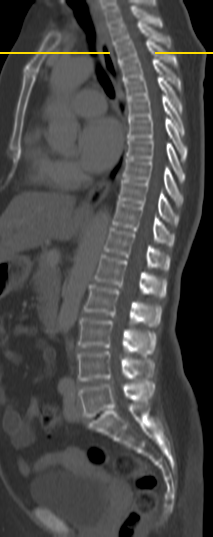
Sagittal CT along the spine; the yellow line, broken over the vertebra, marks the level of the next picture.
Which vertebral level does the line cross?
The line runs through the body of T3.
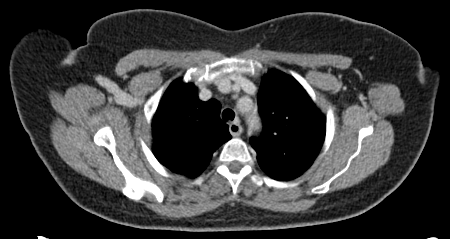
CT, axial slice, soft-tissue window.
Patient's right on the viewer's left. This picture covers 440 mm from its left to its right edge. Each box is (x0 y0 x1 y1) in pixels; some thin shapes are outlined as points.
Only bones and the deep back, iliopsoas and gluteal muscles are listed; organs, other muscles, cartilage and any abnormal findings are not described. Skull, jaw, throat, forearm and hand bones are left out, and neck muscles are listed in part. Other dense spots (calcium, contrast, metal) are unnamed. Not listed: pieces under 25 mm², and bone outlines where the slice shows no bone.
| Structure | Location |
|---|---|
| T3 vertebra | (220 139 250 161) and (217 168 250 191) |
| part of T4 | (252 177 262 184) |
| left 2nd rib | (291 72 315 100) |
| left 3rd rib | (325 109 333 150) |
| left 4th rib | (263 178 286 187) |
| right 1st rib | (185 69 192 80) |
| right 2nd rib | (145 91 161 122) |
| right 3rd rib | (142 143 167 176) |
| sternum | (205 58 252 78) |
| left scapula | outline 369,126 372,132 362,139 358,153 347,168 330,182 327,190 315,191 314,188 347,165 357,150 359,131 |
| right scapula | outline 102,127 110,128 116,152 128,170 158,187 162,194 160,201 148,192 139,198 124,193 124,177 111,152 94,140 95,133 |
| left deep back muscles | (239 178 265 197) |
| right deep back muscles | (200 177 229 197) |